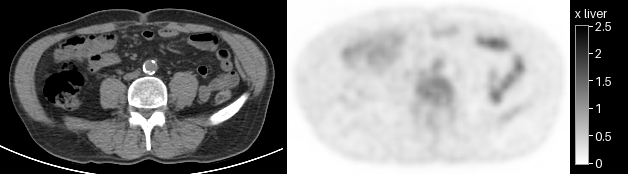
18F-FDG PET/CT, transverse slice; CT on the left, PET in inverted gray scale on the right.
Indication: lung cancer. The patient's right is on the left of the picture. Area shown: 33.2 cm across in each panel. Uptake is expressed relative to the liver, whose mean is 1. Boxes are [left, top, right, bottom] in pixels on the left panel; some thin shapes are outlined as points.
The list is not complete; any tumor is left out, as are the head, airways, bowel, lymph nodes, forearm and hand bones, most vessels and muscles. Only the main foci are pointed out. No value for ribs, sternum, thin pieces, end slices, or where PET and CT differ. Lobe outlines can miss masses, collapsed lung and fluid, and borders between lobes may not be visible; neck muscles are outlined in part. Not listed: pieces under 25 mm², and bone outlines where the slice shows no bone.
Level of the iliac crests.
[{"structure": "aorta", "location": "[143, 60, 157, 72]"}, {"structure": "inferior vena cava", "location": "[131, 71, 139, 76]"}, {"structure": "left deep back muscles", "location": "[153, 122, 202, 156]", "uptake": "mean uptake 0.3 times the liver's"}, {"structure": "right deep back muscles", "location": "[90, 124, 143, 156]", "uptake": "mean uptake 0.3 times the liver's"}, {"structure": "left psoas", "location": "[170, 73, 195, 107]", "uptake": "mean uptake 0.2 times the liver's"}, {"structure": "right psoas", "location": "[101, 78, 125, 108]", "uptake": "mean uptake 0.4 times the liver's"}, {"structure": "left ilium", "location": "outline 243,95 246,97 235,113 217,123 211,121 213,115"}, {"structure": "vertebrae (parts of two levels)", "location": "[128, 77, 166, 107] and outline 135,114 146,120 157,114 162,121 161,124 156,123 150,129 149,149 147,148 144,129 140,124 133,121 and [158, 114, 163, 121]", "uptake": "mean uptake 1.0 times the liver's"}]